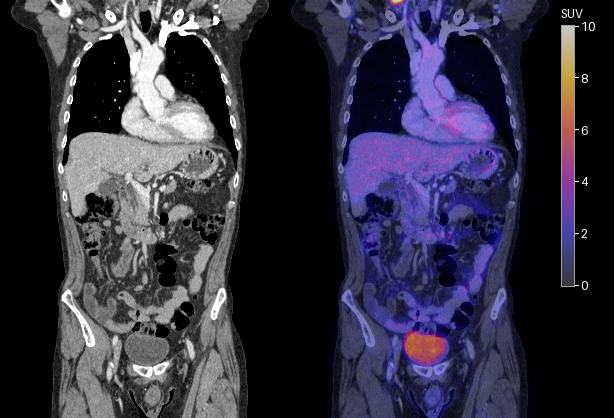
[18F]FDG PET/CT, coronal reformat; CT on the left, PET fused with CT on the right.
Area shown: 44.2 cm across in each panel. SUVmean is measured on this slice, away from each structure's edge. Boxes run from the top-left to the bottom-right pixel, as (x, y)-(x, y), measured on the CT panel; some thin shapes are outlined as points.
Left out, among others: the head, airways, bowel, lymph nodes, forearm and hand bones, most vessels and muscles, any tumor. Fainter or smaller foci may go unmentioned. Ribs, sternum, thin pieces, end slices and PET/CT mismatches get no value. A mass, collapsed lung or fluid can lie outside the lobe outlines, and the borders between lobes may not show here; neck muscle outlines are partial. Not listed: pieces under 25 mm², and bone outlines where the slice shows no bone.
The plane lies in the middle of the trunk.
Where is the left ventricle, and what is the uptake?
At (177, 107)-(209, 138) and (161, 109)-(166, 117); mean SUV 2.5.
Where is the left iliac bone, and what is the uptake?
At (211, 287)-(224, 319); mean SUV 1.4.
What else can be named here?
Right atrium: (121, 97)-(151, 136); mean SUV 2.2
Right iliac bone: outline (67, 289) (70, 291) (73, 304) (92, 334) (94, 343) (91, 346) (87, 345) (85, 341) (78, 317) (62, 300) (62, 295); mean SUV 1.5
Portal or splenic vein: outline (128, 171) (131, 171) (131, 178) (133, 180) (148, 190) (149, 198) (147, 202) (143, 200) (130, 182) (126, 181) (125, 174) and (159, 184)-(165, 191); mean SUV 2.2
Heart muscle: (159, 99)-(214, 142); mean SUV 3.1
Right iliopsoas muscle: (81, 312)-(110, 373); mean SUV 0.8
Pulmonary artery: (154, 75)-(174, 97); mean SUV 2.4
Left external iliac or femoral artery: (186, 339)-(193, 358)
Right ribs: (100, 34)-(111, 38) and (83, 42)-(91, 50) and (73, 57)-(80, 65) and (70, 75)-(75, 84) and (67, 94)-(72, 103) and (64, 111)-(68, 121) and (62, 136)-(66, 146) and (58, 164)-(62, 172) and (63, 191)-(66, 200)
Liver: (64, 136)-(196, 215); mean SUV 2.7
Gallbladder: (95, 179)-(118, 195); mean SUV 1.2
Right gluteus medius: (62, 317)-(72, 348); mean SUV 0.6
Left lobe of the thyroid: (149, 4)-(153, 20)
Right external iliac or femoral artery: (112, 336)-(116, 345)
Pancreas: (126, 193)-(146, 224) and (164, 180)-(175, 193); mean SUV 2.0
Upper lobe of the left lung: (165, 34)-(235, 155); mean SUV 0.4
Right lobe of the thyroid: (134, 6)-(138, 21)
Middle lobe of the right lung: (67, 92)-(128, 130); mean SUV 0.5
Bladder: (125, 334)-(168, 364); SUV up to 7.1 here
Aorta: (136, 49)-(163, 115); mean SUV 2.5
Stomach with its contents: (181, 146)-(217, 178); mean SUV 2.1
Left pubic bone near the pubic tubercle: (153, 362)-(168, 374); mean SUV 2.1
Right femoral artery: (107, 362)-(111, 378)
Left clavicle: (173, 9)-(182, 24)
Left ribs: (178, 29)-(194, 35) and (203, 38)-(209, 46) and (214, 55)-(219, 63) and (220, 74)-(226, 82) and (225, 96)-(230, 105) and (230, 115)-(235, 126) and (234, 139)-(239, 148) and (234, 173)-(237, 186)
Lower lobe of the right lung: outline (82, 127) (119, 129) (113, 132) (86, 130) (72, 136) (67, 142) (66, 161) (63, 163) (67, 132)
Right humerus: (51, 0)-(70, 16); mean SUV 0.9
Upper lobe of the right lung: (74, 34)-(128, 95); mean SUV 0.4
Right gluteus minimus: (69, 310)-(82, 346); mean SUV 0.8
Left iliopsoas muscle: (200, 302)-(210, 346); mean SUV 0.8
Right ventricle: (147, 120)-(174, 142); mean SUV 2.2
Lower lobe of the left lung: (233, 156)-(235, 165)
Right clavicle: (106, 10)-(114, 21)
Right pubic bone near the pubic tubercle: (133, 364)-(151, 376); mean SUV 1.6
Right external iliac or femoral vein: (112, 341)-(120, 370)
Focal uptake in the lower neck, right of the midline, at (109, 0)-(123, 4): peak above the display maximum of SUV 10.